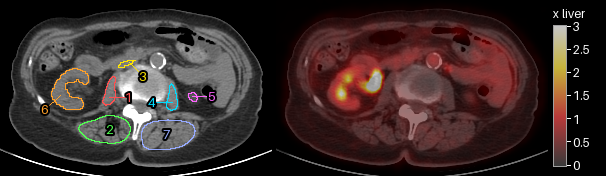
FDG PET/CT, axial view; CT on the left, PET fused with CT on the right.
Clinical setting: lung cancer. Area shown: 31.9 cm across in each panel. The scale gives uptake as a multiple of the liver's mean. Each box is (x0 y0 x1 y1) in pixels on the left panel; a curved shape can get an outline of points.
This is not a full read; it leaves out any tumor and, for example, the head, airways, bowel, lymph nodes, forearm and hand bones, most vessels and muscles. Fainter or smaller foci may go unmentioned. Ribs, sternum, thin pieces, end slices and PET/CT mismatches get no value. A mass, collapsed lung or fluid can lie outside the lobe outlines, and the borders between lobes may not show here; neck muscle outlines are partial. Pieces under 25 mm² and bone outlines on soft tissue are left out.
Abdominal level.
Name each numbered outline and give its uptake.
1: right psoas
2: right deep back muscles, mean uptake 0.3 times the liver's
3: inferior vena cava
4: left psoas
5: left kidney
6: right kidney, mean uptake 1.4 times the liver's
7: left deep back muscles, mean uptake 0.3 times the liver's
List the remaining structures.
Aorta: (150 52 164 67)
Vertebrae (parts of two levels): (125 89 163 102) and (123 104 131 114) and (127 110 150 138)
Right rib: (38 96 45 106)
Increased uptake in or close to the right kidney lies at (62 88 69 98) and (70 76 73 81); highest among them: peak over 3 x liver, where the scale ends.
Further areas of uptake in the abdomen or pelvis: (88 70 105 91); peak over 3 x liver, where the scale ends.